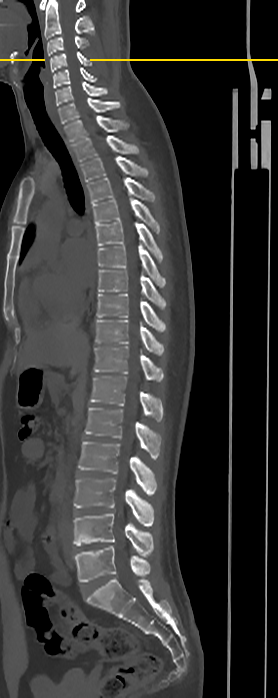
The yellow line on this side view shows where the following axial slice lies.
The slice is at C4.
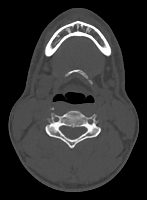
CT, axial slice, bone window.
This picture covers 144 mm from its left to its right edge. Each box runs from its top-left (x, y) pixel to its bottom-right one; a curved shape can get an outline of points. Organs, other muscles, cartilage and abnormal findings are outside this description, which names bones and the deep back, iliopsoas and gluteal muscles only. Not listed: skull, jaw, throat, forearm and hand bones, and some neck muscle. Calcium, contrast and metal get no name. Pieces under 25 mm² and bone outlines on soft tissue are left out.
Labeled structures:
- C4: outline (52, 114) (54, 119) (51, 125) (69, 140) (77, 140) (93, 128) (101, 129) (100, 135) (84, 139) (75, 145) (74, 151) (70, 151) (65, 142) (47, 136) (44, 131) (44, 128) (50, 125) (47, 119) and (58, 109) to (98, 127)